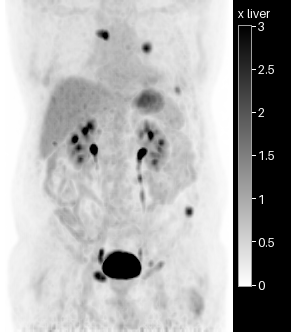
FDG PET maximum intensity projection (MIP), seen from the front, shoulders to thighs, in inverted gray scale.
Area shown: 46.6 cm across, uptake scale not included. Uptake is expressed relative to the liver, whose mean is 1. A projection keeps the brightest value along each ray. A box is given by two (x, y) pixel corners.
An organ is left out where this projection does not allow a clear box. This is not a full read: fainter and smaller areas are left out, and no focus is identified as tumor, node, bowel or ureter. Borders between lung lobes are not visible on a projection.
Organs that stand out:
- Liver: (38, 76)-(138, 160); around 1.1 on the scale as projected
- Right kidney: (63, 116)-(97, 172); peak above the display maximum of 3 x liver
- Left kidney: (131, 119)-(169, 175); peak above the display maximum of 3 x liver
- Bladder: (100, 249)-(142, 280); peak above the display maximum of 3 x liver
Focal uptake in the chest, right of the midline, at (97, 29)-(109, 40): peak above the display maximum of 3 x liver. Focal uptake in the left lung field, in or next to the lower lobe of the left lung, at (141, 41)-(151, 52): peak above the display maximum of 3 x liver. Focal uptake over the left pelvic bone, at (186, 209)-(191, 215): up to 2.7 x liver.
Further increased uptake at (94, 271)-(106, 282) and (97, 249)-(104, 262) (brightest of these: peak above the display maximum of 3 x liver) lies outside the named organs, though on this projection it may overlap them.